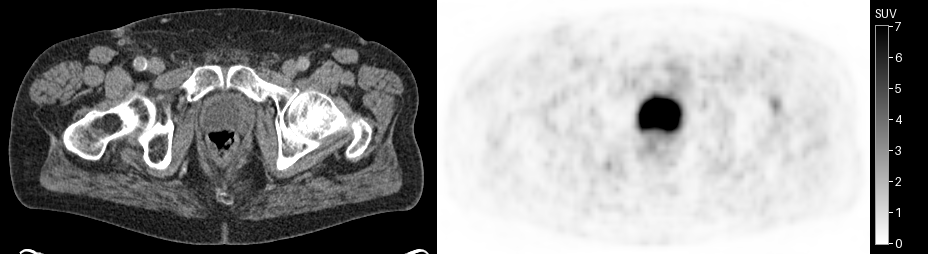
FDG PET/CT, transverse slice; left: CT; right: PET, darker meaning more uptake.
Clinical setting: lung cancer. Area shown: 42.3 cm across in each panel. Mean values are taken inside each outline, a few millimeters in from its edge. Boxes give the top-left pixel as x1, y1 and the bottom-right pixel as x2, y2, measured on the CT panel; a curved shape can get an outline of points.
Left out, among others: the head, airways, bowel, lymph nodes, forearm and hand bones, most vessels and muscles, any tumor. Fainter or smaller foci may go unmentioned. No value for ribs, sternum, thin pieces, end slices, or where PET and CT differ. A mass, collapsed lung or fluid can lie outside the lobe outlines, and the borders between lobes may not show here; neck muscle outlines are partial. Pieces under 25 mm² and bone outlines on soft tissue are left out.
Pelvic level.
The bladder is at x1=201 y1=92 x2=251 y2=127, peak above the display maximum of SUV 7. Left femoral artery at x1=298 y1=56 x2=309 y2=70. Right femoral artery: x1=133 y1=58 x2=147 y2=70. Left femoral vein: x1=282 y1=59 x2=297 y2=77. Right femoral vein at x1=148 y1=58 x2=164 y2=74. Left gluteus maximus, x1=247 y1=153 x2=397 y2=217, mean SUV 0.6. Right gluteus maximus, x1=45 y1=159 x2=200 y2=217, mean SUV 0.6. Left iliopsoas muscle x1=305 y1=62 x2=343 y2=92: mean SUV 1.0. The right iliopsoas muscle is at x1=104 y1=67 x2=132 y2=97, mean SUV 0.7. Left acetabulum, ischium and pubis, outline 234,65 249,67 268,84 286,88 291,93 298,91 298,97 284,110 283,121 318,144 286,169 278,169 276,164 279,155 276,104 270,98 254,100 240,90 227,87 228,70, mean SUV 1.1. Right acetabulum and ischium, x1=139 y1=108 x2=173 y2=169, mean SUV 0.8. Right pubis, x1=184 y1=65 x2=221 y2=101, mean SUV 1.3. Left femur x1=289 y1=90 x2=371 y2=157: mean SUV 0.6. Right femur, x1=64 y1=94 x2=155 y2=159, mean SUV 0.6.